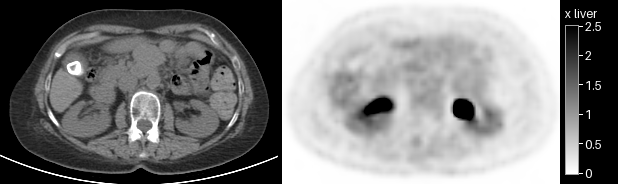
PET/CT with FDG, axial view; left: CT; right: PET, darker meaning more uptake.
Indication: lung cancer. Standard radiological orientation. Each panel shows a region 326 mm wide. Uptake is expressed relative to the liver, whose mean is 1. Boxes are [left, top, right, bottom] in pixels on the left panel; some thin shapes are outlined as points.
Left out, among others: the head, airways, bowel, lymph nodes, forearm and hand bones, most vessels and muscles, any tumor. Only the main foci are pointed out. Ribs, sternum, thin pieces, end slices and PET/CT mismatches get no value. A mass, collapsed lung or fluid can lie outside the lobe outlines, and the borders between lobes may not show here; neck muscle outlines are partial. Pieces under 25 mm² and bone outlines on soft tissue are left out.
Abdomen.
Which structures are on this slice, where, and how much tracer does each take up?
On this slice:
- Gallbladder: [66, 53, 86, 66]
- Left kidney: [176, 100, 218, 136]; mean uptake 1.2 times the liver's
- Right kidney: [62, 101, 111, 136]; mean uptake 1.2 times the liver's
- Liver: [49, 69, 83, 112]; mean uptake on this slice 1.1 times the whole liver's mean
- Pancreas: [105, 64, 124, 76]
- Stomach: [114, 37, 145, 50]
- Aorta: [145, 73, 159, 88]
- Inferior vena cava: [118, 75, 136, 91]; mean uptake 0.8 times the liver's
- Left deep back muscles: [149, 138, 193, 159]; mean uptake 0.6 times the liver's
- Right deep back muscles: [91, 138, 139, 159]; mean uptake 0.5 times the liver's
- Left psoas: [163, 105, 172, 129]
- Right psoas: [116, 105, 126, 127]
- Vertebrae (parts of two levels): [127, 92, 159, 142] and [134, 134, 139, 139] and [148, 135, 152, 139]; mean uptake 0.8 times the liver's
- Right rib: [48, 110, 57, 125]
- Left ribs: [239, 81, 243, 92] and [228, 112, 237, 126]
Increased uptake in or close to the left kidney lies at [171, 99, 191, 120]; peak above 2.5 times the liver's mean, the top of the scale. Increased uptake in or close to the right kidney lies at [80, 97, 110, 116]; peak above 2.5 times the liver's mean, the top of the scale.